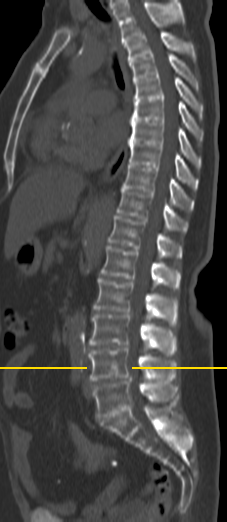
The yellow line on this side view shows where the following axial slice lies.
The slice is at L4.
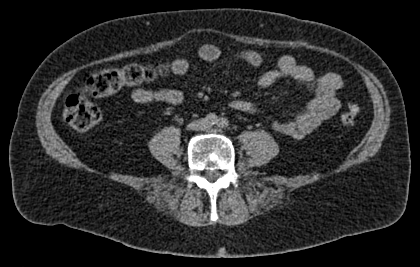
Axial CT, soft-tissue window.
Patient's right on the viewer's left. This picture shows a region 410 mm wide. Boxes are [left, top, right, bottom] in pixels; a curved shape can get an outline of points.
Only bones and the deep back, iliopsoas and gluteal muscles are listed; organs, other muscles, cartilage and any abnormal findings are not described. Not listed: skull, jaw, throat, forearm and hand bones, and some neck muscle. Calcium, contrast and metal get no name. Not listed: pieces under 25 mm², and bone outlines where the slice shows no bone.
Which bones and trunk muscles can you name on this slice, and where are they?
Labeled structures:
- L4 vertebra: [187, 134, 237, 219]
- Left deep back muscles: [220, 183, 280, 224]
- Right deep back muscles: [147, 186, 208, 224]
- Left psoas: [241, 131, 276, 165]
- Right psoas: [152, 128, 180, 168]